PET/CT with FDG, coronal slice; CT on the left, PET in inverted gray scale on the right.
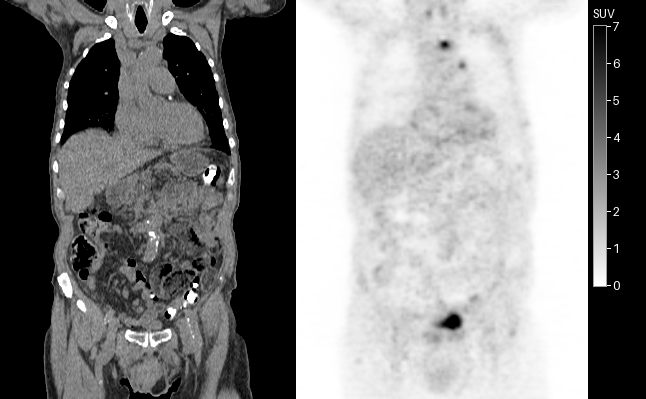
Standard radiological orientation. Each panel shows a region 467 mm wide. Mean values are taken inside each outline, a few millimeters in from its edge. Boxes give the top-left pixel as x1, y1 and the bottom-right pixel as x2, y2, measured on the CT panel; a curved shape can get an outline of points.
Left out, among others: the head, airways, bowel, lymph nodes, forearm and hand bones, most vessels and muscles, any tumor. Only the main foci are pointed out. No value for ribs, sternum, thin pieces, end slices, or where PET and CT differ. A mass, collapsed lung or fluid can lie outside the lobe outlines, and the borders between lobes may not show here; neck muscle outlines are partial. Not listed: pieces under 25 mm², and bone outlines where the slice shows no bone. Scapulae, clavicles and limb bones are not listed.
The plane lies in the middle of the trunk.
| Structure | Location | Uptake |
|---|---|---|
| liver | x1=58 y1=129 x2=161 y2=211 | SUVmean 1.7 |
| left lower lobe | x1=212 y1=144 x2=229 y2=153 | - |
| right middle lobe | x1=62 y1=99 x2=116 y2=139 | SUVmean 0.7 |
| left upper lobe | x1=163 y1=34 x2=227 y2=145 | SUVmean 0.5 |
| right upper lobe | x1=67 y1=39 x2=119 y2=108 | SUVmean 0.5 |
| pancreas | outline 158,163 165,163 172,169 178,170 180,177 173,175 172,170 169,168 161,168 159,171 151,173 149,183 144,184 140,192 137,192 134,198 130,199 130,191 139,183 139,176 142,172 | SUVmean 1.4 |
| stomach | x1=170 y1=150 x2=207 y2=175 and x1=130 y1=174 x2=138 y2=188 | SUVmean 0.9 |
| myocardium | outline 168,101 185,101 190,103 201,114 202,125 204,126 204,136 201,141 194,145 172,145 161,138 155,122 177,140 192,140 198,134 198,122 193,112 182,106 169,108 166,104 | SUVmean 1.7 |
| right atrium | x1=115 y1=103 x2=155 y2=141 | SUVmean 1.6 |
| left ventricle | x1=153 y1=105 x2=197 y2=139 | SUVmean 1.9 |
| aorta | x1=134 y1=47 x2=160 y2=110 and x1=149 y1=227 x2=157 y2=244 | SUVmean 1.5 |
| left iliac or femoral artery | x1=184 y1=309 x2=201 y2=346 | SUVmean 1.2 |
| right iliac or femoral artery | x1=145 y1=242 x2=157 y2=259 and x1=104 y1=309 x2=112 y2=321 | - |
| left iliac or femoral vein | x1=178 y1=318 x2=192 y2=346 | SUVmean 1.1 |
| right iliac or femoral vein | x1=105 y1=317 x2=118 y2=351 | SUVmean 1.3 |
| inferior vena cava | x1=118 y1=133 x2=134 y2=145 | SUVmean 1.6 |
| pulmonary artery | x1=148 y1=67 x2=174 y2=93 | SUVmean 1.3 |
| left iliopsoas | x1=202 y1=292 x2=220 y2=334 | - |
| right iliopsoas | x1=72 y1=290 x2=103 y2=351 | SUVmean 1.1 |
| left hip bone | x1=149 y1=328 x2=171 y2=347 | SUVmean 2.0 |
| right hip bone | x1=125 y1=330 x2=147 y2=346 and x1=58 y1=272 x2=71 y2=297 and x1=76 y1=300 x2=83 y2=310 | SUVmean 2.0 |
| right ribs | x1=95 y1=34 x2=110 y2=42 and x1=83 y1=49 x2=87 y2=57 and x1=70 y1=69 x2=73 y2=74 and x1=64 y1=82 x2=68 y2=87 and x1=64 y1=101 x2=66 y2=110 and x1=60 y1=120 x2=63 y2=128 and x1=56 y1=133 x2=59 y2=141 and x1=53 y1=161 x2=57 y2=171 and x1=57 y1=187 x2=59 y2=194 | - |
| left ribs | x1=170 y1=28 x2=185 y2=35 and x1=195 y1=43 x2=199 y2=50 and x1=208 y1=60 x2=212 y2=66 and x1=214 y1=75 x2=216 y2=80 and x1=219 y1=97 x2=221 y2=108 and x1=223 y1=120 x2=227 y2=128 and x1=229 y1=139 x2=232 y2=145 and x1=228 y1=169 x2=234 y2=183 | - |
There is a focus of increased uptake in the chest, left of the midline, next to the aorta (peak above SUV 7, the top of the scale), at x1=141 y1=39 x2=155 y2=48. A focus of increased uptake lies in the chest, left of the midline, next to the left upper lobe and the pulmonary artery, at x1=162 y1=62 x2=168 y2=66; peak SUV 4.0 in this picture.
Further areas of uptake in the abdomen or pelvis: x1=141 y1=313 x2=165 y2=329; peak above SUV 7, the top of the scale.